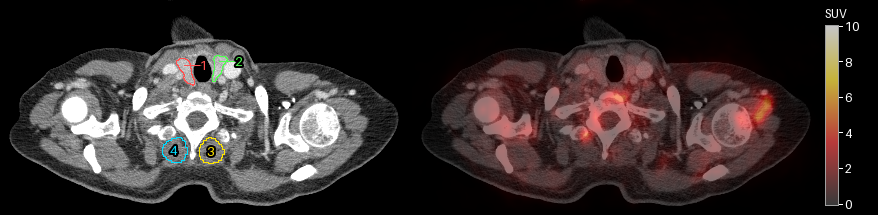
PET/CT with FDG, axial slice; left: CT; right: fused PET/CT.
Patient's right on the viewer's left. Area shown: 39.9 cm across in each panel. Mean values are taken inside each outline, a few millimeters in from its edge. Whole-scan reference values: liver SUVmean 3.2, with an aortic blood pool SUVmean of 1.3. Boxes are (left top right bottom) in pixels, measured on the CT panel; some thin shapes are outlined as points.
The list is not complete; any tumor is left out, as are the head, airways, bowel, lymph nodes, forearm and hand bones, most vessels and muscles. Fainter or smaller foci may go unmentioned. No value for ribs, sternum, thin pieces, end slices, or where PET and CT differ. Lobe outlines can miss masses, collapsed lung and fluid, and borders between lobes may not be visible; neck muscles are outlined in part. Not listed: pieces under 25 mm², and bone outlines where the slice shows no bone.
The slice passes through the thoracic inlet.
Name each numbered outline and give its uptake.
1: right lobe of the thyroid
2: left lobe of the thyroid
3: left paraspinal muscles, mean SUV 0.8
4: right paraspinal muscles, mean SUV 0.8
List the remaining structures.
Left clavicle: (256 86 267 118)
Right clavicle: (133 87 146 111)
Left humerus: (299 103 339 147); mean SUV 1.5
Right humerus: (61 95 89 124); mean SUV 1.5
Left scapula: (274 114 311 152) and (292 165 316 180); mean SUV 1.0
Right scapula: outline 112,113 117,116 119,130 94,142 94,153 100,167 95,172 84,156 89,140 73,132 70,125 90,114 104,122; mean SUV 1.8
Vertebrae (parts of three levels): (187 92 209 101) and outline 186,100 197,105 209,103 219,122 216,128 200,138 192,157 186,134 174,122 185,122 194,132 210,120 200,110 190,111 180,118 178,109 and (158 126 174 139) and (218 129 229 141)
Right ribs: (143 100 177 117) and (146 125 162 134)
Left rib: (215 103 253 120)
A focus of increased uptake lies at the level of the lower neck, 15 cm left of the midline, at (343 98 358 120); SUV up to 5.4 here.